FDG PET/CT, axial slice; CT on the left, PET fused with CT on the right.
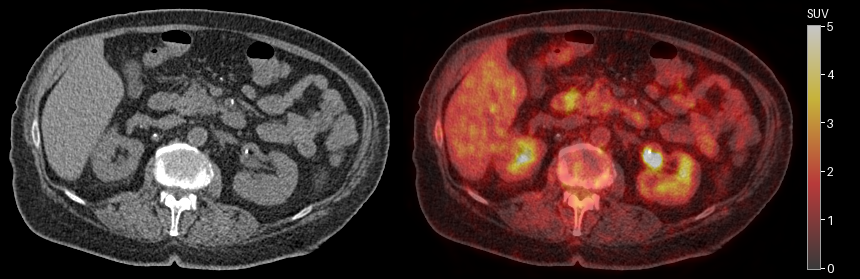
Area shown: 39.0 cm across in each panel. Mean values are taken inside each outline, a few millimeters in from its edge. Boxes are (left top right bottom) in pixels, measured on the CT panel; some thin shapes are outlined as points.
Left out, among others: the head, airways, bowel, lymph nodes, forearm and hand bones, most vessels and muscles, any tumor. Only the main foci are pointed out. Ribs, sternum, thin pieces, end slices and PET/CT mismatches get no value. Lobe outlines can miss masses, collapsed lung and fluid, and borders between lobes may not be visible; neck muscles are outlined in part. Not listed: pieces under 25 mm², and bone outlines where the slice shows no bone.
Abdominal level.
Gallbladder: (125 62 141 95). The left kidney is at (233 151 297 204), SUVmean 2.5. The right kidney is at (91 126 143 181), SUVmean 2.2. Liver, (42 36 123 179), SUVmean 2.1. The pancreas is at (173 82 215 115), SUVmean 2.0. The aorta is at (187 126 207 145), SUVmean 1.5. The inferior vena cava is at (158 114 183 129). Left deep back muscles (182 208 247 246): SUVmean 0.8. The right deep back muscles are at (101 203 169 238), SUVmean 1.1. Left psoas: (211 171 220 195). The right psoas is at (144 163 152 187). Vertebrae (parts of two levels) (156 143 198 155) and (156 166 203 187) and (161 191 166 201) and (190 194 197 209) and (165 196 190 235): SUVmean 2.4. Right ribs: (31 120 38 144) and (65 190 83 202). Left rib: (293 205 312 218).
On PET there is increased uptake at (240 149 258 168) and (278 169 282 176), in or next to the left kidney (brightest of these: peak above SUV 5, the top of the scale). On PET there is increased uptake at (113 150 127 164), in or next to the right kidney (peak above SUV 5, the top of the scale).